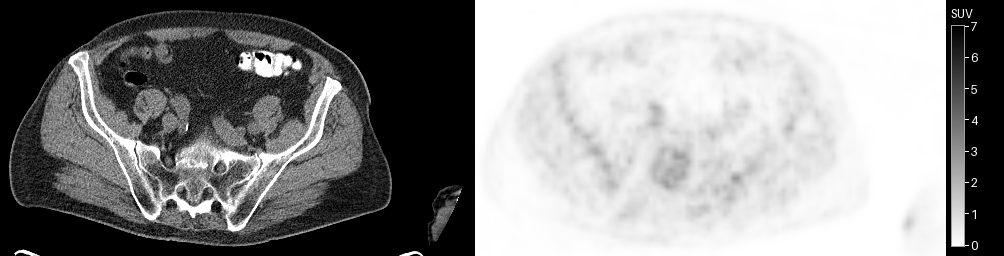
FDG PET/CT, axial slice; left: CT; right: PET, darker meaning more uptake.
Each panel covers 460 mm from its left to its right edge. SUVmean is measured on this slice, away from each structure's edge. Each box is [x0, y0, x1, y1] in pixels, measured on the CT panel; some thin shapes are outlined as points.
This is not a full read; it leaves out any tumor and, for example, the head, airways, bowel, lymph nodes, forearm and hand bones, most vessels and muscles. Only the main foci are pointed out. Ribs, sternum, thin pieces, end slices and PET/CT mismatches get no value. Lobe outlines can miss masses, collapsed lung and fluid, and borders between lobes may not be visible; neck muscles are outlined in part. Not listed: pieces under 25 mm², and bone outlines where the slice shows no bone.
The slice passes through the pelvis.
On this slice:
Left iliac artery: [248, 123, 258, 133]
Right iliac artery: [174, 96, 188, 116]
Left iliac vein: [214, 119, 245, 145]; SUVmean about 1.1
Right iliac vein: [162, 114, 178, 130]
Left deep back muscles: [199, 213, 222, 230]; SUVmean about 0.5
Right deep back muscles: [162, 206, 187, 227]; SUVmean about 0.6
Left gluteus maximus: [253, 186, 324, 227]; SUVmean about 0.7
Right gluteus maximus: [54, 166, 136, 219]; SUVmean about 0.6
Left gluteus medius: outline 348,106 356,112 359,122 356,164 341,173 303,182 279,195 269,196 271,188 288,169 325,150 336,133 340,114; SUVmean about 0.8
Right gluteus medius: [42, 86, 121, 181]; SUVmean about 0.8
Left gluteus minimus: outline 337,94 344,100 344,108 329,144 315,155 299,159 300,154 316,145 322,136 326,112; SUVmean about 0.6
Right gluteus minimus: outline 69,74 75,79 82,115 98,132 104,144 85,133 72,116 66,95 66,77; SUVmean about 0.7
Left iliacus: outline 316,85 321,85 321,96 304,135 284,150 269,150 268,143 289,119 300,115 306,97; SUVmean about 0.7
Left psoas: [253, 97, 281, 133]; SUVmean about 0.8
Right iliacus: [92, 83, 139, 136]; SUVmean about 0.5
Right psoas: [134, 91, 165, 119]; SUVmean about 0.6
Left ilium: outline 328,77 336,80 341,88 330,100 318,141 282,168 245,224 238,230 231,230 226,214 262,165 260,154 284,151 305,135; SUVmean about 1.2
Right ilium: outline 80,51 88,54 88,75 99,115 120,136 135,142 136,162 153,200 147,197 148,207 156,213 153,219 143,215 132,196 116,152 83,113 79,76 68,61; SUVmean about 1.4
Sacrum: [136, 143, 259, 218]; SUVmean about 1.4